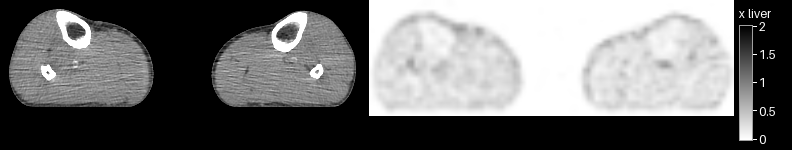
[18F]FDG PET/CT, axial view; left: CT; right: PET, darker meaning more uptake.
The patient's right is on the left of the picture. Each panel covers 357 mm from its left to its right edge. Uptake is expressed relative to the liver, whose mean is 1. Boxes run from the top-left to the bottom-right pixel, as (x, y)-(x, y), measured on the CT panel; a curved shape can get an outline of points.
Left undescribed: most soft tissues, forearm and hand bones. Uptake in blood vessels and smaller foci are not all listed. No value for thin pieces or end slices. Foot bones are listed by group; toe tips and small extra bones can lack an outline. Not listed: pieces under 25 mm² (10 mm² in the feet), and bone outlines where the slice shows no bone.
The slice passes through the lower legs.
Structures:
- Left fibula: (310, 64)-(322, 78)
- Right fibula: (41, 65)-(55, 79)
- Left tibia: (271, 12)-(307, 52); mean uptake 0.2 times the liver's
- Right tibia: (56, 11)-(90, 49); mean uptake 0.2 times the liver's